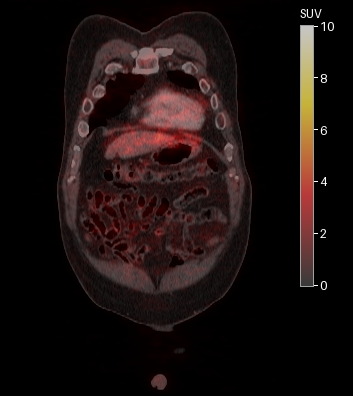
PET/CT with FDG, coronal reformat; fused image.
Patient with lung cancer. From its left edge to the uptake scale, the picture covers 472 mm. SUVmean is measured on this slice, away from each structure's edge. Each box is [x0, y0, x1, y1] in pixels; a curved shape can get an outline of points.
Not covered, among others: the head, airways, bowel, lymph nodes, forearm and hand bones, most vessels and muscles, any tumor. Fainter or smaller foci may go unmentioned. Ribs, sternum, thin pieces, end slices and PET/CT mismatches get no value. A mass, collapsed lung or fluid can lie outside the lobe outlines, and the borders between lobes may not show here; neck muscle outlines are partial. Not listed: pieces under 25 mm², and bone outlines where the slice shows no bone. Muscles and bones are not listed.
The plane lies in the front part of the trunk.
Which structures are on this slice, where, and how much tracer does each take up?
| Structure | Location | Uptake |
|---|---|---|
| liver | [104, 131, 174, 159] | SUVmean 2.0 |
| right middle lobe | outline 134,86 137,87 134,88 121,108 113,115 104,117 104,123 100,123 89,130 91,116 98,115 96,112 97,103 107,92 133,88 | SUVmean 0.4 |
| left upper lobe | [168, 71, 198, 87] | - |
| right upper lobe | [106, 73, 142, 91] | - |
| stomach | [150, 141, 200, 166] | SUVmean 0.9 |
| myocardium | [194, 101, 204, 115] | - |
| right ventricle | [143, 88, 203, 130] | SUVmean 1.5 |